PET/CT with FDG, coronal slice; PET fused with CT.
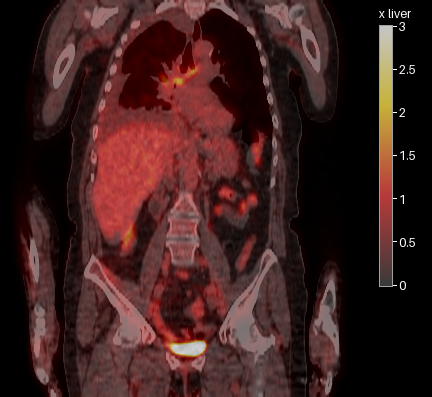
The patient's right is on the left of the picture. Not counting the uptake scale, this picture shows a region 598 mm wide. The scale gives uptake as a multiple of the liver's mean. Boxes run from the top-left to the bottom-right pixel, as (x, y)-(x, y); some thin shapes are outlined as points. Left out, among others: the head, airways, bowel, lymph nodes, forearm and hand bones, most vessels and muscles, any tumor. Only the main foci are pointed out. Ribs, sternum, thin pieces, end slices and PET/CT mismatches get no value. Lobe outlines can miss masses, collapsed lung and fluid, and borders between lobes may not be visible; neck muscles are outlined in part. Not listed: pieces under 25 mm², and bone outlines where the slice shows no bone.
The plane lies in the middle of the trunk.
The urinary bladder is at (167, 344)-(203, 355), peak above 3 times the liver's mean, the top of the scale. Liver (93, 128)-(178, 246): here 1.0 times the whole liver's mean. Left lower lobe, (234, 100)-(272, 137), mean uptake 0.2 times the liver's. The right middle lobe is at (129, 84)-(139, 99). Left upper lobe (201, 9)-(266, 115): mean uptake 0.2 times the liver's. The right upper lobe is at (124, 25)-(183, 74) and (135, 72)-(147, 90), mean uptake 0.4 times the liver's. The pancreas is at (208, 166)-(220, 183), mean uptake 0.4 times the liver's. Stomach (197, 138)-(238, 177): mean uptake 0.7 times the liver's. Myocardium: outline (213, 103) (221, 103) (227, 109) (227, 112) (231, 113) (233, 124) (227, 133) (208, 133) (207, 130) (201, 130) (198, 127) (199, 122) (202, 122) (207, 128) (222, 128) (225, 124) (225, 116) (221, 112) (217, 112) (216, 108) (213, 108). Left atrium (177, 81)-(211, 121): mean uptake 0.7 times the liver's. Left ventricle, (202, 106)-(225, 127), mean uptake 0.7 times the liver's. Aorta (184, 156)-(197, 190) and (195, 41)-(212, 55): mean uptake 0.7 times the liver's. Left external iliac artery: (219, 297)-(222, 305). Left iliac artery at (201, 259)-(206, 265). Right iliac artery: (162, 263)-(167, 274). Right external iliac artery at (149, 303)-(151, 308). Left external iliac vein at (219, 306)-(224, 315). The left iliac vein is at (195, 256)-(200, 265). The right iliac vein is at (164, 253)-(169, 262). Right external iliac vein at (146, 309)-(151, 318). Inferior vena cava, (161, 147)-(174, 190) and (175, 122)-(178, 130) and (171, 131)-(174, 137), mean uptake 0.7 times the liver's. Portal and splenic vein at (205, 166)-(210, 171). Pulmonary artery, (198, 63)-(211, 74) and (171, 75)-(185, 80), mean uptake 0.6 times the liver's. Left gluteus medius, (269, 266)-(287, 327), mean uptake 0.2 times the liver's. The right gluteus medius is at (77, 281)-(96, 333), mean uptake 0.3 times the liver's. Left gluteus minimus (255, 281)-(269, 330): mean uptake 0.2 times the liver's. The right gluteus minimus is at (94, 284)-(111, 330), mean uptake 0.3 times the liver's. Left iliopsoas, outline (203, 222) (224, 253) (231, 284) (240, 275) (250, 272) (253, 266) (258, 266) (257, 274) (249, 284) (249, 287) (228, 308) (225, 305) (225, 300) (222, 299) (215, 287) (201, 249) (201, 225) and (244, 356)-(252, 368), mean uptake 0.3 times the liver's. The right iliopsoas is at outline (161, 219) (164, 219) (166, 230) (159, 271) (144, 315) (138, 315) (130, 300) (126, 299) (119, 290) (113, 287) (109, 280) (108, 272) (112, 272) (122, 281) (133, 281) (134, 284) (138, 284) (141, 280) (143, 259) (147, 247) and (116, 350)-(129, 368), mean uptake 0.4 times the liver's. Left ilium and acetabulum, outline (266, 250) (271, 250) (273, 255) (276, 256) (276, 262) (270, 266) (260, 281) (260, 287) (252, 306) (251, 315) (253, 321) (238, 321) (234, 327) (228, 327) (225, 331) (225, 343) (221, 343) (220, 328) (227, 318) (231, 306) (255, 280) (261, 268) (263, 253), mean uptake 0.3 times the liver's. The left pubic bone is at (191, 356)-(204, 371). Right ilium and acetabulum, outline (91, 256) (95, 256) (101, 266) (101, 271) (104, 272) (112, 287) (119, 294) (122, 294) (126, 300) (129, 300) (131, 305) (137, 309) (141, 318) (149, 325) (154, 334) (153, 343) (143, 343) (141, 334) (138, 333) (135, 327) (122, 324) (118, 309) (108, 299) (100, 284) (96, 283) (95, 280) (91, 280) (90, 277) (85, 277) (84, 272) (86, 266) (89, 265), mean uptake 0.5 times the liver's. The right pubic bone is at (166, 353)-(179, 368). Left femur, (229, 319)-(274, 362) and (257, 391)-(262, 396), mean uptake 0.2 times the liver's. Right femur, (113, 322)-(140, 346), mean uptake 0.3 times the liver's. Left humerus outline (296, 3) (301, 3) (303, 6) (301, 24) (311, 31) (312, 37) (317, 44) (320, 59) (318, 71) (315, 71) (310, 59) (305, 55) (301, 28) (297, 24) (292, 24) (288, 18) (289, 9) (291, 6) (295, 6): mean uptake 0.2 times the liver's. The right humerus is at (53, 44)-(74, 87) and (85, 9)-(90, 21), mean uptake 0.3 times the liver's. Left scapula, (266, 3)-(291, 27), mean uptake 0.3 times the liver's. The right scapula is at (91, 6)-(118, 27), mean uptake 0.4 times the liver's. The vertebrae (parts of four levels) are at (184, 3)-(204, 15) and (171, 194)-(197, 215) and (167, 216)-(197, 240) and (166, 241)-(197, 262), mean uptake 0.5 times the liver's. Right ribs: (157, 0)-(175, 12) and (131, 22)-(139, 27) and (121, 34)-(126, 43) and (116, 47)-(120, 55) and (110, 66)-(115, 74) and (105, 81)-(110, 93) and (99, 100)-(104, 112) and (93, 125)-(96, 140) and (91, 150)-(96, 162). Left ribs: outline (212, 0) (222, 0) (225, 6) (229, 6) (229, 8) (232, 9) (232, 12) (235, 13) (236, 21) (235, 18) (231, 18) (230, 15) (227, 15) (226, 12) (222, 12) (222, 9) (219, 8) (218, 5) (209, 5) and (247, 28)-(254, 37) and (256, 41)-(260, 49) and (261, 56)-(265, 65) and (263, 75)-(268, 87) and (267, 94)-(272, 105) and (272, 116)-(277, 127) and (272, 138)-(276, 149) and (274, 156)-(276, 165).
There is a focus of increased uptake in the chest, right of the midline, next to the pulmonary artery (peak uptake 1.9 times the liver's mean), at (173, 81)-(183, 83). There is a focus of increased uptake in the chest, near the midline, next to the pulmonary artery (peak uptake 1.7 times the liver's mean), at (188, 69)-(194, 74). Focal uptake in the chest, right of the midline, at (162, 75)-(167, 83): peak uptake 1.5 times the liver's mean.